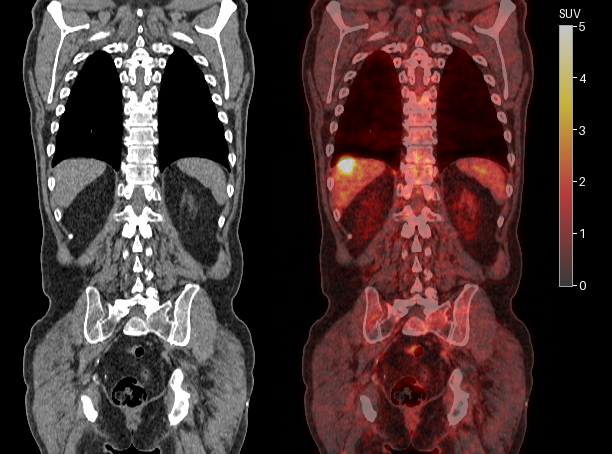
18F-FDG PET/CT, coronal slice; CT on the left, PET fused with CT on the right.
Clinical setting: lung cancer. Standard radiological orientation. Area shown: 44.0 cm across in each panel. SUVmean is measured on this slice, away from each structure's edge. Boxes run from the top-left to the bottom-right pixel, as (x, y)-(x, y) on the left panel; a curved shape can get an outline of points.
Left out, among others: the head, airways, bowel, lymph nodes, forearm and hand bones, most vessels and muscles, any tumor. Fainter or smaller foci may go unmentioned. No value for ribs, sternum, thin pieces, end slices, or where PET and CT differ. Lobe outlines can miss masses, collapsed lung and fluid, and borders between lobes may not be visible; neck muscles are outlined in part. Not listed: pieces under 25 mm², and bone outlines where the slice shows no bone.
The plane lies in the back part of the trunk.
| Structure | Location | Uptake |
|---|---|---|
| liver | (54, 159)-(105, 205) | SUVmean about 2.1 |
| left lower lobe | (158, 49)-(228, 170) | SUVmean about 0.5 |
| right lower lobe | (52, 53)-(120, 170) | SUVmean about 0.6 |
| spleen | (177, 158)-(225, 203) | SUVmean about 1.8 |
| left deep back muscles | (144, 231)-(176, 286) and (144, 11)-(162, 48) | SUVmean about 0.9 |
| right deep back muscles | (93, 236)-(130, 299) and (116, 13)-(136, 50) | SUVmean about 0.8 |
| left gluteus maximus | (203, 332)-(243, 453) | SUVmean about 0.6 |
| right gluteus maximus | (34, 313)-(75, 447) | SUVmean about 0.6 |
| left gluteus medius | (191, 293)-(226, 361) | SUVmean about 0.8 |
| right gluteus medius | (69, 293)-(86, 335) | SUVmean about 0.8 |
| left ilium | (170, 283)-(199, 346) | SUVmean about 1.3 |
| left hip bone | (167, 368)-(189, 425) | SUVmean about 0.6 |
| right ilium | (83, 285)-(102, 342) | SUVmean about 1.2 |
| right ischium | (81, 396)-(97, 421) | SUVmean about 0.4 |
| right hip bone | (92, 375)-(97, 384) | - |
| sacrum | (123, 300)-(173, 340) and (99, 304)-(127, 340) | SUVmean about 1.3 |
| left scapula | outline (222, 0) (231, 0) (235, 6) (218, 34) (228, 84) (226, 98) (224, 95) (224, 71) (218, 43) (215, 38) (206, 33) (199, 33) (196, 29) (196, 26) (209, 28) (214, 25) (218, 18) | SUVmean about 0.8 |
| right scapula | outline (52, 0) (58, 2) (63, 22) (67, 26) (84, 26) (87, 24) (87, 27) (71, 31) (62, 39) (56, 58) (51, 100) (48, 102) (54, 62) (61, 37) (60, 28) (54, 22) (47, 8) | SUVmean about 0.8 |
| vertebrae (parts of 17 levels) | (136, 9)-(141, 16) and (137, 26)-(141, 33) and (136, 36)-(143, 46) and (119, 43)-(127, 52) and (152, 43)-(161, 52) and (130, 49)-(151, 59) and (142, 58)-(156, 70) and (123, 60)-(136, 70) and (129, 71)-(133, 83) and (144, 71)-(150, 85) and (128, 92)-(152, 108) and (126, 111)-(154, 125) and (125, 128)-(154, 143) and (125, 146)-(154, 162) and (125, 165)-(152, 183) and (123, 184)-(135, 198) and (141, 186)-(152, 200) and (115, 206)-(159, 237) and (122, 223)-(126, 235) and (147, 225)-(151, 237) and (132, 235)-(141, 250) and (148, 248)-(152, 254) and (146, 250)-(147, 254) and (122, 251)-(125, 258) and (133, 257)-(141, 271) and (145, 270)-(147, 273) and (148, 270)-(152, 279) and (131, 278)-(142, 292) and (146, 287)-(152, 297) and outline (153, 289) (156, 289) (157, 297) (147, 307) (144, 303) (139, 303) (138, 301) (129, 303) (124, 309) (120, 307) (118, 300) (129, 300) (136, 295) (140, 295) (143, 298) (152, 298) | SUVmean about 1.6 |
| right ribs | (93, 34)-(104, 38) and (102, 43)-(117, 52) and (74, 53)-(87, 63) and (114, 58)-(122, 67) and (65, 71)-(75, 80) and (120, 71)-(127, 83) and (122, 84)-(129, 97) and (60, 88)-(69, 98) and (124, 103)-(129, 113) and (56, 105)-(63, 115) and (51, 122)-(58, 132) and (124, 122)-(127, 128) and (48, 144)-(53, 155) and (121, 163)-(124, 170) and (48, 178)-(54, 188) and (117, 184)-(123, 196) and (54, 208)-(59, 218) and (68, 233)-(72, 237) | - |
| left ribs | (174, 34)-(191, 42) and (163, 45)-(173, 53) and (193, 56)-(206, 65) and (158, 58)-(165, 67) and (152, 71)-(160, 82) and (205, 75)-(214, 85) and (150, 86)-(157, 98) and (212, 94)-(220, 104) and (151, 101)-(155, 113) and (218, 113)-(226, 123) and (154, 122)-(156, 128) and (224, 129)-(231, 142) and (228, 154)-(234, 166) and (155, 167)-(157, 173) and (227, 186)-(232, 196) and (153, 189)-(159, 200) and (218, 216)-(223, 226) | - |
A focus of increased uptake lies in the chest, right of the midline, next to the liver and the right lower lobe, at (59, 158)-(74, 172); peak over SUV 5, where the scale ends.